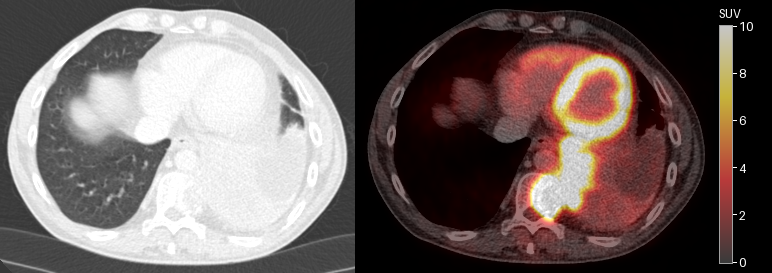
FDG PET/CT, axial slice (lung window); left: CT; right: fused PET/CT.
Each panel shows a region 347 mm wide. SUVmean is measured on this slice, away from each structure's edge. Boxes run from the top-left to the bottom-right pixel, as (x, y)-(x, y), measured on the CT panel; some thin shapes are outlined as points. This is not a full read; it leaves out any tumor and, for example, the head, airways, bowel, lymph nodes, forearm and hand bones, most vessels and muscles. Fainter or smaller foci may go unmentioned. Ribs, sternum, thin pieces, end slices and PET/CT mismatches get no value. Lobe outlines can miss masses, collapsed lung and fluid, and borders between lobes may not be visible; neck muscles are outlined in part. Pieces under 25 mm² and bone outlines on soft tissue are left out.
Lower chest and upper abdomen.
Outlined structures:
- Liver: (96, 77)-(120, 111) and (75, 106)-(94, 125)
- Right lower lobe: (36, 80)-(169, 228); SUVmean 0.3
- Right middle lobe: (56, 28)-(162, 79); SUVmean 0.4
- Left upper lobe: (280, 75)-(303, 134)
- Myocardium: outline (236, 54) (249, 55) (263, 66) (268, 77) (268, 102) (260, 121) (248, 130) (221, 133) (201, 124) (193, 116) (189, 98) (201, 78) (216, 63); SUVmean 9.2
- Right atrium: (141, 78)-(180, 117); SUVmean 2.1
- Left ventricle: (201, 62)-(260, 122); SUVmean 3.6
- Right ventricle: (152, 42)-(238, 102); SUVmean 3.0
- Aorta: (175, 149)-(197, 170); SUVmean 1.9
- Inferior vena cava: (135, 117)-(169, 142); SUVmean 0.6
- Left deep back muscles: (178, 231)-(229, 254); SUVmean 0.9
- Right deep back muscles: (121, 228)-(168, 250); SUVmean 0.8
- Sternum: (174, 27)-(189, 32)
- Vertebrae (parts of two levels): (143, 172)-(205, 236) and (169, 243)-(174, 251)
- Right ribs: (55, 43)-(75, 67) and (32, 86)-(45, 105) and (29, 125)-(35, 144) and (33, 174)-(49, 202) and (86, 231)-(117, 240)
- Left ribs: (293, 77)-(311, 104) and (310, 122)-(320, 144) and (309, 162)-(317, 184) and (284, 202)-(305, 227) and (229, 237)-(262, 246)
An area of increased uptake lies in the lower chest or upper abdomen, left of the midline, next to the spine, covering (169, 128)-(268, 223); peak above SUV 10, the top of the scale.